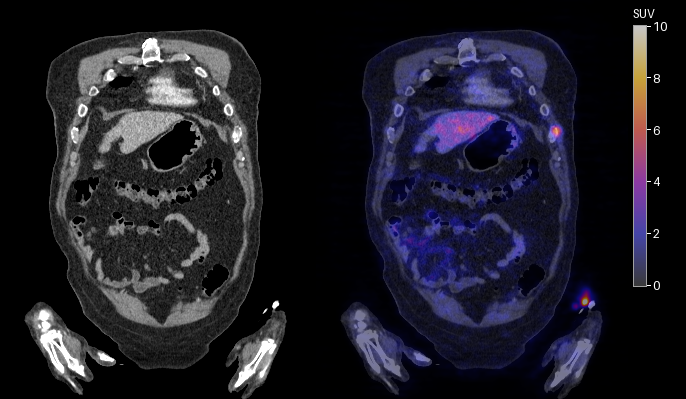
PET/CT with FDG, coronal view; left: CT; right: fused PET/CT.
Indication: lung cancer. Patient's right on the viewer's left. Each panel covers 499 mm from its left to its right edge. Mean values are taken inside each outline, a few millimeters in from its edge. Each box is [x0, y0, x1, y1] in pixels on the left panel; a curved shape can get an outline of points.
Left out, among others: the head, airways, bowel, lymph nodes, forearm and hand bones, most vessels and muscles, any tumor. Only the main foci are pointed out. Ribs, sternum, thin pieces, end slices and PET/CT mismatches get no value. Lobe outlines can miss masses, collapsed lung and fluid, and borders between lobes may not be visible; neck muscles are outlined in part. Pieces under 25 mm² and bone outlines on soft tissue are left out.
The plane lies in the front part of the trunk.
On this slice:
- Liver: [99, 111, 182, 153]; mean SUV 3.2
- Middle lobe of the right lung: [112, 78, 128, 85]
- Stomach with its contents: [147, 119, 201, 172]; mean SUV 0.7; within 1 cm of its outline or inside it: SUV up to 5.2 here
- Right ventricle: [147, 71, 196, 106]; mean SUV 1.2
- Sternum: [141, 38, 159, 64]
- Right ribs: [105, 70, 109, 80] and [89, 86, 97, 95] and [79, 104, 86, 115] and [71, 128, 76, 136]
- Left ribs: [185, 54, 189, 59] and [194, 68, 205, 76] and [213, 86, 217, 93] and [224, 104, 231, 114] and [232, 126, 240, 141]
Focal uptake at the edge of a left rib, at [236, 127, 243, 133]: SUV up to 6.9 here.
There is increased uptake outside the named organs at [265, 294, 272, 305] (peak above the display maximum of SUV 10).